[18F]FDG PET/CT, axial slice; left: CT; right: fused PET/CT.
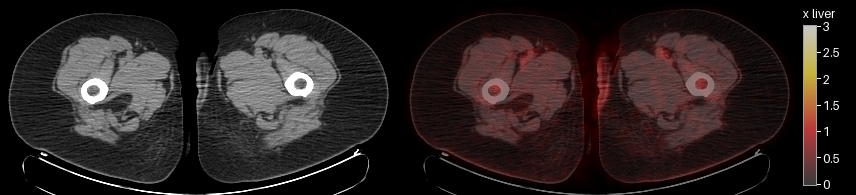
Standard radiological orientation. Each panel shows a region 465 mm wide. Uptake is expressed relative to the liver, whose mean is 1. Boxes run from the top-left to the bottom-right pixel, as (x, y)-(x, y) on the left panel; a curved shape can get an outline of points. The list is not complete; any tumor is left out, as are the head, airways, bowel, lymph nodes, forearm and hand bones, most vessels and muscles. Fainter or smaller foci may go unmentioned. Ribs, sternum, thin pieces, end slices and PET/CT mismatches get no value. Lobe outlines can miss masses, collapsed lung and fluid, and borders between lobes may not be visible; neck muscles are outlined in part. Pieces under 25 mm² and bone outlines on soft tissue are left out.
Upper thighs.
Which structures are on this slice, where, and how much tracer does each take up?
| Structure | Location | Uptake |
|---|---|---|
| left gluteus maximus | (270, 103)-(319, 145) | about 0.2 x liver |
| right gluteus maximus | (78, 111)-(112, 139) | about 0.3 x liver |
| left femur | (285, 72)-(313, 96) | about 0.5 x liver |
| right femur | (81, 78)-(107, 103) | about 0.5 x liver |